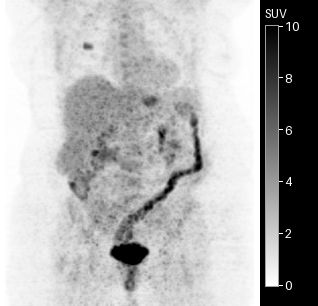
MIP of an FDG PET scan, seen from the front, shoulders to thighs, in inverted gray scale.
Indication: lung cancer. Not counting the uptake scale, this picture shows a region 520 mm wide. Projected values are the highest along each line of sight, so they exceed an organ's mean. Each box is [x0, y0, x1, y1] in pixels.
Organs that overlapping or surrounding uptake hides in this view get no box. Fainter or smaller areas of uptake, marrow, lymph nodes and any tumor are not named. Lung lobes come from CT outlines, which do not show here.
[{"structure": "heart", "location": "[108, 47, 181, 90]", "uptake": "peak SUV 4.6 in this picture"}, {"structure": "liver", "location": "[57, 74, 157, 179]", "uptake": "projected value about SUV 4.0"}, {"structure": "left kidney", "location": "[147, 118, 184, 171]", "uptake": "peak SUV 7.0 in this picture"}, {"structure": "right kidney", "location": "[86, 122, 114, 183]", "uptake": "peak SUV 9.2 in this picture"}, {"structure": "urinary bladder", "location": "[108, 241, 149, 269]", "uptake": "peak over SUV 10, where the scale ends"}]
A focus of increased uptake lies in the right lung field, in or next to the right upper lobe, at [82, 43, 92, 50]; peak SUV 6.6 in this picture.
Further areas of uptake project over the abdomen or pelvis at [113, 112, 203, 243], [67, 169, 96, 201], [121, 263, 137, 291], [96, 145, 119, 163] and [104, 124, 114, 133]; brightest of these: peak over SUV 10, where the scale ends.